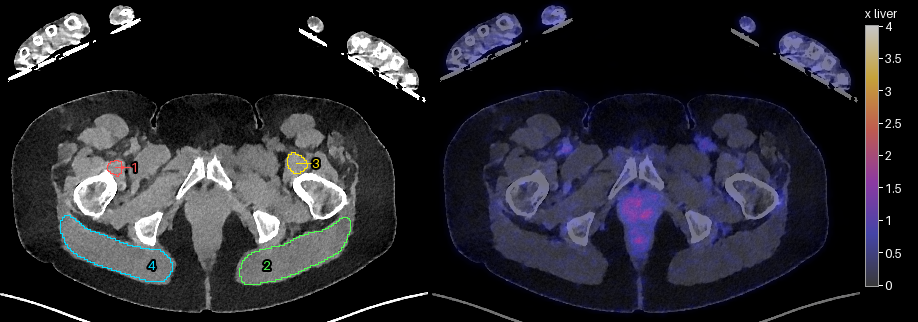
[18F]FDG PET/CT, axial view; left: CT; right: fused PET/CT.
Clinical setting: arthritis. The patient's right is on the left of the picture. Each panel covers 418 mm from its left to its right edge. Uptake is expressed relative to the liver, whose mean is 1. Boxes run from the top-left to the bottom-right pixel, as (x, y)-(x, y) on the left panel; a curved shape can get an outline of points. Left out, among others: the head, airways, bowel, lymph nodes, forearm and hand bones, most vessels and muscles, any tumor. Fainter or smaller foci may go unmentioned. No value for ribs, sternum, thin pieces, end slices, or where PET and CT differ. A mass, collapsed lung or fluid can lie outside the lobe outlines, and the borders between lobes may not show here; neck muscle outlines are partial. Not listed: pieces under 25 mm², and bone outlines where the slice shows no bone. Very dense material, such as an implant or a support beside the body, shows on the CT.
Pelvis.
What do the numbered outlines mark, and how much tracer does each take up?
1: right iliopsoas
2: left gluteus maximus, mean uptake 0.2 times the liver's
3: left iliopsoas, mean uptake 0.2 times the liver's
4: right gluteus maximus, mean uptake 0.2 times the liver's
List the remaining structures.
Left ischium: (253, 211)-(278, 242); mean uptake 0.2 times the liver's
Left pubic bone: (207, 154)-(232, 190); mean uptake 0.3 times the liver's
Right ischium: (134, 212)-(161, 245); mean uptake 0.3 times the liver's
Right pubic bone: (177, 157)-(204, 197); mean uptake 0.4 times the liver's
Left femur: (294, 171)-(346, 218); mean uptake 0.2 times the liver's
Right femur: (74, 171)-(116, 216); mean uptake 0.2 times the liver's